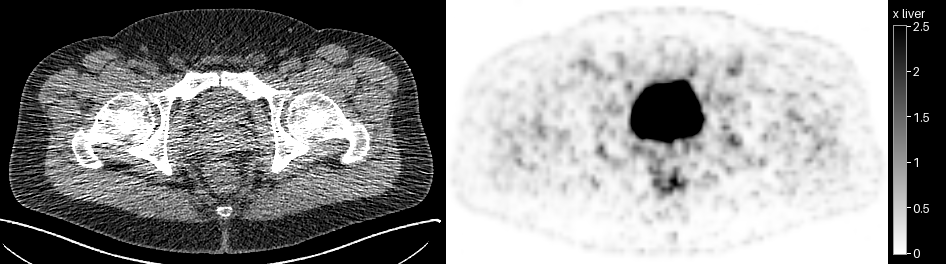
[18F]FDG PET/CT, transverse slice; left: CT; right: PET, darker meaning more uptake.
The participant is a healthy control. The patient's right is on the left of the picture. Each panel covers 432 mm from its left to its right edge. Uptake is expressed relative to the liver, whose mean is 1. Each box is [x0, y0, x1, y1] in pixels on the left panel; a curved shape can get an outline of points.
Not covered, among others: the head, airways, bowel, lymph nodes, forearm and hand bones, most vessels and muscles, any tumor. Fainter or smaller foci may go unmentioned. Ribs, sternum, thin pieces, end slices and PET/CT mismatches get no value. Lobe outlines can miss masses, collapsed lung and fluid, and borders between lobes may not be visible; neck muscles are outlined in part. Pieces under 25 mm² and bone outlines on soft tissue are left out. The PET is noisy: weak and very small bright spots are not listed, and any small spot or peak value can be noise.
The slice passes through the pelvis.
Urinary bladder, [195, 89, 245, 127], peak above 2.5 times the liver's mean, the top of the scale. Left femoral artery: [290, 57, 301, 68]. Right femoral artery at [130, 59, 142, 65]. The left femoral vein is at [279, 62, 290, 76]. The right femoral vein is at [142, 62, 158, 75]. Left gluteus maximus [248, 153, 396, 219]: mean uptake 0.2 times the liver's. Right gluteus maximus [51, 162, 198, 221]: mean uptake 0.2 times the liver's. Right gluteus medius: [54, 123, 70, 153]. Left iliopsoas, [296, 60, 338, 93], mean uptake 0.2 times the liver's. Right iliopsoas [99, 62, 136, 85]: mean uptake 0.3 times the liver's. The left hip bone is at outline 223,73 252,73 273,88 292,91 290,98 282,103 279,124 287,133 290,131 309,143 307,153 291,159 278,172 271,172 276,148 268,103 262,98 247,98 222,85, mean uptake 0.9 times the liver's. The right hip bone is at outline 191,71 215,73 218,81 186,101 180,99 170,111 166,152 172,173 165,175 149,161 136,158 126,149 152,136 159,128 160,109 150,101 148,93 170,88, mean uptake 0.6 times the liver's. Coccyx or lowest sacrum: [216, 206, 232, 216]. The left femur is at [287, 92, 370, 163], mean uptake 0.3 times the liver's. Right femur, [71, 93, 154, 168], mean uptake 0.3 times the liver's.
On PET there is increased uptake at [184, 80, 257, 143], in or next to the urinary bladder (peak above 2.5 times the liver's mean, the top of the scale). The bladder's area of uptake on PET is larger than its outline on the CT.
There is increased uptake outside the named organs at [224, 177, 233, 186] (peak above 2.5 times the liver's mean, the top of the scale).